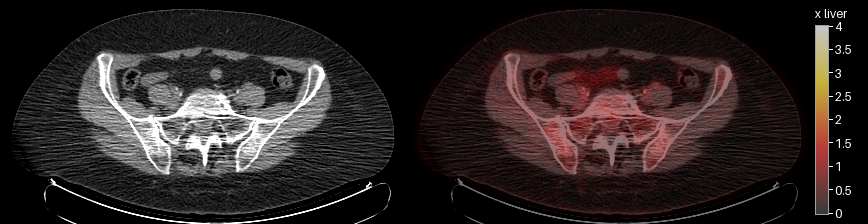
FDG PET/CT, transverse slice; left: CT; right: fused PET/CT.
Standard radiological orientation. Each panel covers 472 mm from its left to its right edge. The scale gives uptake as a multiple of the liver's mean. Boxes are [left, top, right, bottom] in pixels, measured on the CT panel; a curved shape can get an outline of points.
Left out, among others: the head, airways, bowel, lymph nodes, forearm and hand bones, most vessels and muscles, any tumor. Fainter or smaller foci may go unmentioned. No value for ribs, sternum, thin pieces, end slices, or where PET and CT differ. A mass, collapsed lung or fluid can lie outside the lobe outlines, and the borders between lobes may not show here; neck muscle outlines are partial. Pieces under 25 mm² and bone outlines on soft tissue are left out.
Pelvic level.
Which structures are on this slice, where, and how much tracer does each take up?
Structures:
Left iliac artery: [243, 83, 250, 88]
Right iliac artery: [171, 87, 178, 93]
Left iliac vein: [232, 94, 242, 103]
Right iliac vein: [169, 94, 178, 107]
Left paraspinal muscles: [210, 152, 231, 173]; about 0.3 x liver
Right paraspinal muscles: [174, 154, 200, 175]; about 0.3 x liver
Left gluteus maximus: [255, 146, 293, 167]; about 0.3 x liver
Right gluteus maximus: outline 96,133 107,135 135,150 145,159 150,169 141,170 104,150 93,138; about 0.3 x liver
Left gluteus medius: outline 324,85 328,89 329,101 320,121 288,143 278,148 266,149 266,145 282,126 303,109; about 0.3 x liver
Right gluteus medius: outline 84,81 93,85 104,102 132,131 139,147 122,141 83,116 78,104 78,94; about 0.4 x liver
Left iliacus muscle: outline 304,79 306,79 304,94 293,107 275,116 266,117 259,114 276,103 291,100; about 0.3 x liver
Left psoas muscle: [240, 86, 264, 108]; about 0.3 x liver
Right iliacus muscle: outline 113,84 121,99 131,99 153,111 147,115 135,115 129,112 115,96; about 0.5 x liver
Right psoas muscle: [148, 85, 172, 105]; about 0.5 x liver
Left iliac bone: outline 313,65 320,67 324,74 315,94 278,126 246,168 237,171 237,149 251,135 256,119 273,120 295,108 305,95 309,68; about 0.7 x liver
Right iliac bone: outline 104,53 112,58 108,79 110,90 118,104 133,117 154,118 158,137 169,148 168,173 158,170 150,161 129,122 102,91 97,58; about 0.8 x liver
Sacrum: [155, 99, 254, 165]; about 0.7 x liver